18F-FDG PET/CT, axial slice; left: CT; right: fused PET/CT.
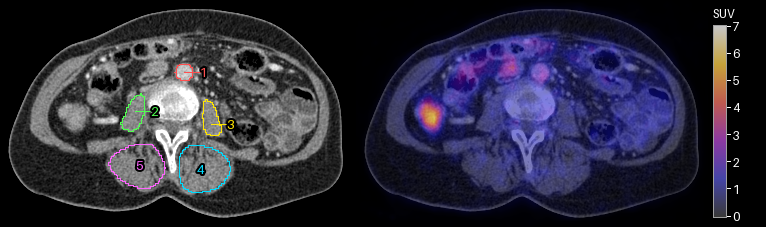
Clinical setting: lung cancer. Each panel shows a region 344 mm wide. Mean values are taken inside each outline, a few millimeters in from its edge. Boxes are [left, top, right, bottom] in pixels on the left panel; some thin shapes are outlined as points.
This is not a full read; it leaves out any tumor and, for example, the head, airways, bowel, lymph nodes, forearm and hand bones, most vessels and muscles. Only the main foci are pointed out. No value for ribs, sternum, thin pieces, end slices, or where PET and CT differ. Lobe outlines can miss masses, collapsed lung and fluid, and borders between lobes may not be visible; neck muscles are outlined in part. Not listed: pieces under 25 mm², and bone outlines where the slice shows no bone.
Abdominal level.
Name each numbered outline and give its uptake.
1: aorta, SUVmean 2.1
2: right psoas, SUVmean 1.0
3: left psoas, SUVmean 0.9
4: left deep back muscles, SUVmean 0.7
5: right deep back muscles, SUVmean 0.8
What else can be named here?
Vertebra: [150, 85, 198, 120] and [156, 130, 187, 172]; SUVmean 1.2
There is also increased uptake at [67, 106, 82, 125] (peak SUV 5.8 in this picture).